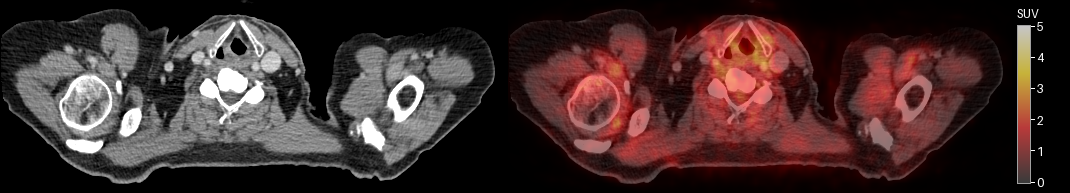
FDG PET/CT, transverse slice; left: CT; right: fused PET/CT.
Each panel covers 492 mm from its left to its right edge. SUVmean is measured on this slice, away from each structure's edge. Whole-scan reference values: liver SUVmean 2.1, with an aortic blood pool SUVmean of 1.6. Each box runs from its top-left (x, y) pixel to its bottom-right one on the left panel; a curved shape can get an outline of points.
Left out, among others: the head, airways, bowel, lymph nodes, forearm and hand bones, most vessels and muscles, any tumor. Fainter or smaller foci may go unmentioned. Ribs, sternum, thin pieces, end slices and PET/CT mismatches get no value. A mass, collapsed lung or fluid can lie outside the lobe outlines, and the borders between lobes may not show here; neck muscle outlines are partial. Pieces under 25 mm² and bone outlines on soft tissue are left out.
Middle of the neck.
| Structure | Location | Uptake |
|---|---|---|
| left deep back muscles (part) | (237, 115) to (254, 129) | - |
| right deep back muscles (part) | (195, 116) to (210, 127) | - |
| right clavicle | (119, 109) to (140, 135) | SUVmean 1.2 |
| left humerus | (388, 75) to (423, 121) | SUVmean 0.7 |
| right humerus | (60, 75) to (111, 131) | SUVmean 1.1 |
| left scapula | (360, 118) to (383, 148) | SUVmean 0.6 |
| right scapula | (68, 138) to (102, 152) and (117, 83) to (120, 90) | SUVmean 0.9 |
| cervical vertebrae (parts of two levels) | (221, 69) to (247, 91) and (218, 74) to (227, 89) and outline (206, 79) (210, 79) (216, 85) (220, 100) (229, 107) (239, 102) (257, 84) (262, 94) (243, 98) (236, 106) (228, 109) (216, 97) (201, 92) (201, 84) and (243, 95) to (262, 103) | SUVmean 1.5 |